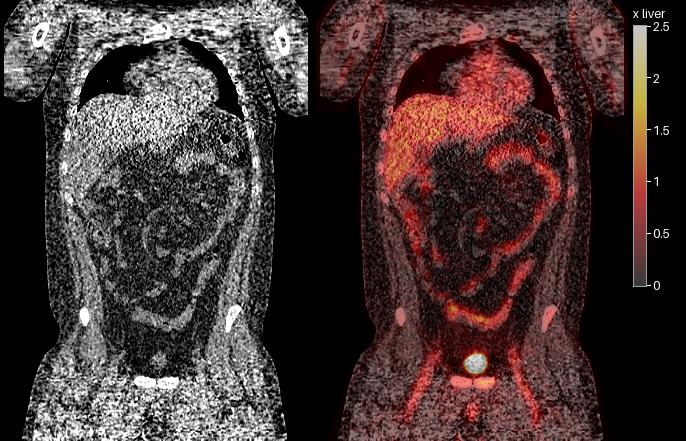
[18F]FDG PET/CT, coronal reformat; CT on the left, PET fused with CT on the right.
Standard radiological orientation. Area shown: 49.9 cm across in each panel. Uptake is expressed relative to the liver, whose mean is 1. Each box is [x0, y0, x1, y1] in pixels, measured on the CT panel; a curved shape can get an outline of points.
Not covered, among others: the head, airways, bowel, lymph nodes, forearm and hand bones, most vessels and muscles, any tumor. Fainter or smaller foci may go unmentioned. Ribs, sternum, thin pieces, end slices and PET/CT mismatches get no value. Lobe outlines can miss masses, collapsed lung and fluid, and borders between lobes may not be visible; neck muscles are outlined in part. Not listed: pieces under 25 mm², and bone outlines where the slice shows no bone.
The plane lies in the front part of the trunk.
Urinary bladder, [151, 356, 165, 368], peak over 2.5 x liver, where the scale ends. Gallbladder [101, 151, 118, 165]: mean uptake 0.5 times the liver's. Liver [66, 95, 188, 207]: here 0.9 times the whole liver's mean. Left lower lobe at [232, 111, 243, 121]. Right middle lobe [79, 64, 129, 107]: mean uptake 0.2 times the liver's. Left upper lobe, outline 184,41 201,45 208,53 219,60 228,73 229,80 237,95 239,112 229,113 217,107 216,104 220,99 217,79 189,49 180,44, mean uptake 0.1 times the liver's. The right upper lobe is at [95, 45, 151, 66], mean uptake 0.2 times the liver's. Stomach outline 194,117 207,122 207,128 202,134 180,134 179,138 168,150 157,154 149,151 149,147 154,142 171,135: mean uptake 0.4 times the liver's. Myocardium, [173, 66, 215, 110], mean uptake 0.6 times the liver's. Left ventricle [183, 73, 210, 104]: mean uptake 0.8 times the liver's. The right ventricle is at [141, 54, 184, 110], mean uptake 0.8 times the liver's. Left external iliac or femoral artery: [197, 352, 203, 370]. Right external iliac or femoral artery at [104, 355, 116, 381]. Left external iliac or femoral vein at [194, 362, 203, 384]. Right external iliac or femoral vein: [108, 362, 118, 383]. Left gluteus medius at [241, 331, 250, 351]. The left gluteus minimus is at [232, 321, 239, 330]. Left iliopsoas, [207, 314, 228, 390], mean uptake 0.3 times the liver's. Right iliopsoas [85, 328, 106, 383]: mean uptake 0.2 times the liver's. The left ilium is at [226, 305, 240, 332], mean uptake 0.8 times the liver's. Left pubic bone near the pubic tubercle [157, 378, 177, 389]: mean uptake 1.2 times the liver's. The right pubic bone near the pubic tubercle is at [134, 377, 154, 387], mean uptake 0.9 times the liver's. The right ilium is at [80, 308, 88, 324], mean uptake 0.6 times the liver's. The left humerus is at [274, 28, 288, 55], mean uptake 0.3 times the liver's. Right humerus [32, 21, 48, 47]: mean uptake 0.3 times the liver's. The sternum is at [144, 23, 170, 43]. Right ribs: [82, 70, 87, 77] and [75, 88, 79, 93] and [71, 107, 76, 113] and [65, 130, 69, 140] and [62, 161, 65, 172]. The left ribs are at [216, 54, 224, 59] and [228, 69, 234, 75] and [236, 86, 241, 93] and [242, 107, 246, 115] and [249, 129, 252, 138] and [253, 158, 256, 166] and [252, 185, 257, 194].